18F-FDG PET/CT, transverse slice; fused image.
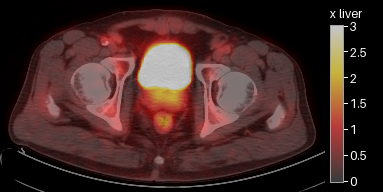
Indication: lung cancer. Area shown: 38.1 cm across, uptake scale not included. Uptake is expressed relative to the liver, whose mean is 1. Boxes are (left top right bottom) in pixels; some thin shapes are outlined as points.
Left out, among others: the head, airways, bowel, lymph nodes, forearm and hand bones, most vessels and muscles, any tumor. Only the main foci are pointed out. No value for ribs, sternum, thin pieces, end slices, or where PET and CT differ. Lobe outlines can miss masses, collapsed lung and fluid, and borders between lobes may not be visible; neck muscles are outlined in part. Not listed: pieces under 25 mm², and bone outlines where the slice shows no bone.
Pelvic level.
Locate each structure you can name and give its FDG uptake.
[{"structure": "bladder", "location": "(139 41 188 89)", "uptake": "peak above the display maximum of 3 x liver"}, {"structure": "left external iliac or femoral artery", "location": "(222 46 230 53)"}, {"structure": "right external iliac or femoral artery", "location": "(101 38 107 44)"}, {"structure": "left external iliac or femoral vein", "location": "(212 49 222 60)"}, {"structure": "right external iliac or femoral vein", "location": "(108 42 116 52)"}, {"structure": "left gluteus maximus", "location": "(178 123 302 170)", "uptake": "about 0.3 x liver"}, {"structure": "right gluteus maximus", "location": "(20 112 140 167)", "uptake": "about 0.3 x liver"}, {"structure": "left gluteus medius", "location": "(283 87 293 111)"}, {"structure": "right gluteus medius", "location": "(34 67 50 114)", "uptake": "about 0.5 x liver"}, {"structure": "left gluteus minimus", "location": "(263 75 275 106)"}, {"structure": "right gluteus minimus", "location": "(50 82 60 100)"}, {"structure": "left iliopsoas muscle", "location": "(226 46 257 66)", "uptake": "about 0.3 x liver"}, {"structure": "right iliopsoas muscle", "location": "(73 38 100 56)", "uptake": "about 0.4 x liver"}, {"structure": "left pelvic bone around the acetabulum", "location": "(196 64 238 137)", "uptake": "about 0.6 x liver"}, {"structure": "right pelvic bone around the acetabulum", "location": "(87 58 133 129)", "uptake": "about 0.8 x liver"}, {"structure": "coccyx or lowest sacrum", "location": "(155 157 162 163)"}, {"structure": "left femur", "location": "(217 71 257 113) and (268 106 283 128)", "uptake": "about 0.1 x liver"}, {"structure": "right femur", "location": "(70 63 110 104) and (48 99 57 115)", "uptake": "about 0.2 x liver"}]